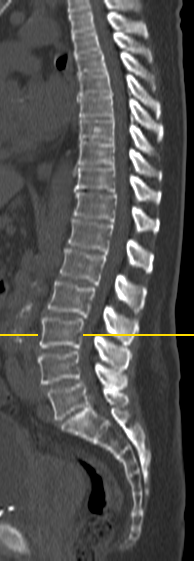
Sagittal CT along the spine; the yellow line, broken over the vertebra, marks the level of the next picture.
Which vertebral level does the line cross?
The slice is at L3.
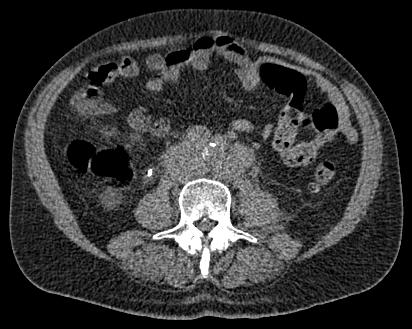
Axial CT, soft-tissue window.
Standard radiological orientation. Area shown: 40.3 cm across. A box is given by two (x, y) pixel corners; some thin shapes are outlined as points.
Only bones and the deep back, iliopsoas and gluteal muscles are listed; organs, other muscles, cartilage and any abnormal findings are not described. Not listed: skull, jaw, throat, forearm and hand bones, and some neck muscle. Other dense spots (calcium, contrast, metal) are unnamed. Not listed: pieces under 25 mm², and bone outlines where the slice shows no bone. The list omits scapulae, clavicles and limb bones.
Labeled structures:
- Part of L2: (200, 251)-(208, 273) and (189, 236)-(199, 252) and (212, 236)-(222, 249)
- L3 vertebra: (154, 179)-(256, 249)
- Left deep back muscles: (214, 243)-(278, 287)
- Right deep back muscles: (125, 243)-(195, 285)
- Left psoas: (239, 182)-(276, 227)
- Right psoas: (136, 183)-(172, 227)